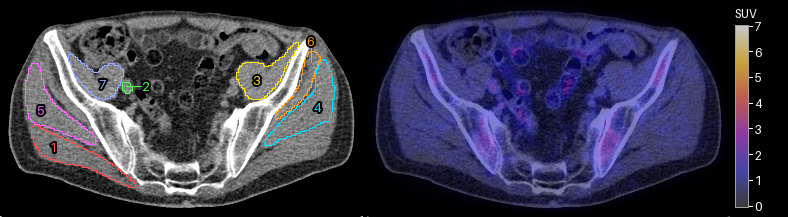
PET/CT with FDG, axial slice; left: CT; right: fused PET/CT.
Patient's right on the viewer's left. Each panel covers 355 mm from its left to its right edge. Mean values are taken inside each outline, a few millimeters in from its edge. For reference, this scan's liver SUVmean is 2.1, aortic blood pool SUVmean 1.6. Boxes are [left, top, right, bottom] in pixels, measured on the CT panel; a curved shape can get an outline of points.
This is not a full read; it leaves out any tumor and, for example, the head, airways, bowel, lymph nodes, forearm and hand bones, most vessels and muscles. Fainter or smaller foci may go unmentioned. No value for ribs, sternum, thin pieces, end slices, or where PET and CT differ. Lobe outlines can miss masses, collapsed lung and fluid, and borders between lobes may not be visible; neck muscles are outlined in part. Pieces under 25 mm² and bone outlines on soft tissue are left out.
Pelvis.
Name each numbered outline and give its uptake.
1: right gluteus maximus, SUVmean 0.8
2: right iliac vein
3: left iliopsoas, SUVmean 1.1
4: left gluteus medius, SUVmean 0.8
5: right gluteus medius, SUVmean 0.9
6: left gluteus minimus, SUVmean 1.0
7: right iliopsoas, SUVmean 1.0
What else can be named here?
Left iliac artery: [230, 77, 237, 84]
Left iliac vein: [227, 83, 238, 96]
Left gluteus maximus: outline 324,122 327,122 329,131 326,145 320,152 268,168 257,178 236,184 245,169 270,149 291,142; SUVmean 0.8
Right gluteus minimus: outline 45,49 61,88 83,112 84,121 70,113 48,87 41,65; SUVmean 1.0
Left ilium: outline 304,40 309,40 309,45 292,95 274,112 246,164 237,175 233,175 230,146 238,128 239,109 264,99 281,84 290,60; SUVmean 1.6
Right ilium: outline 53,29 78,84 94,99 109,103 121,112 121,125 130,149 129,165 127,162 121,168 113,161 85,112 64,90 58,66 44,41 45,34; SUVmean 1.5
Sacrum: outline 231,114 237,116 237,124 229,145 230,176 221,187 205,184 194,193 181,190 168,193 158,182 141,184 131,175 133,149 122,116 138,125 143,137 141,141 150,156 163,157 165,162 175,165 197,162 200,175 207,176 218,164 216,154 219,149 216,148 221,147 221,129; SUVmean 0.7